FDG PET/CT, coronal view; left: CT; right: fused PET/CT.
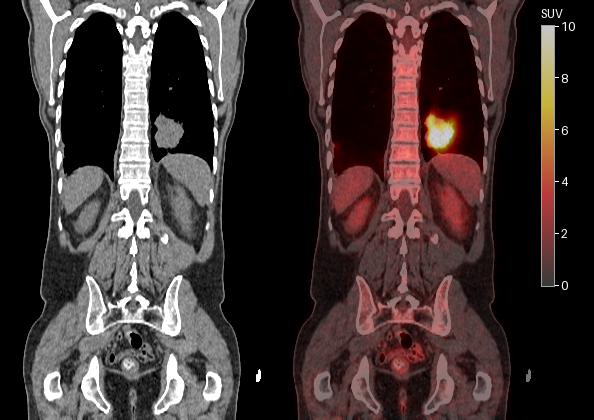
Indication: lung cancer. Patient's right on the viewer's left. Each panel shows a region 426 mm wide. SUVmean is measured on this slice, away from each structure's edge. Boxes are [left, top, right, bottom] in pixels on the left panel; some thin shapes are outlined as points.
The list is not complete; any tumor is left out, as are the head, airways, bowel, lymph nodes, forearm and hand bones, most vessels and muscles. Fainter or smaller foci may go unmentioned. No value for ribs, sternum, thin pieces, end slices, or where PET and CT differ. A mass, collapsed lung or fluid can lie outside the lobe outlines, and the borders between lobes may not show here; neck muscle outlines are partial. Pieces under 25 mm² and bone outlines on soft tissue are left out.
The plane lies in the back part of the trunk.
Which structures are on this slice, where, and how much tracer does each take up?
| Structure | Location | Uptake |
|---|---|---|
| left kidney | [172, 189, 190, 228] | - |
| right kidney | [76, 201, 98, 230] | SUVmean 2.8 |
| liver | [64, 167, 101, 213] | SUVmean 2.2 |
| left lower lobe | [149, 51, 211, 166] and [151, 139, 162, 160] | SUVmean 0.6 |
| right lower lobe | [62, 41, 120, 177] | SUVmean 0.5 |
| left upper lobe | [153, 13, 204, 65] | SUVmean 0.5 |
| right upper lobe | [71, 13, 122, 51] | SUVmean 0.5 |
| spleen | [162, 154, 209, 205] | SUVmean 2.1 |
| left deep back muscles | [138, 240, 176, 290] and [139, 0, 159, 18] | SUVmean 0.7 |
| right deep back muscles | [90, 232, 130, 297] and [113, 0, 134, 20] | SUVmean 0.7 |
| left gluteus maximus | [198, 309, 228, 374] and [198, 411, 219, 419] | SUVmean 0.7 |
| right gluteus maximus | [35, 302, 73, 376] and [41, 401, 69, 419] | SUVmean 0.7 |
| left gluteus medius | [179, 281, 195, 350] | SUVmean 0.6 |
| right gluteus medius | [76, 283, 89, 320] | SUVmean 0.8 |
| left psoas | [151, 195, 160, 215] | - |
| right psoas | [113, 201, 115, 205] | - |
| left hip bone | [154, 354, 183, 413] | SUVmean 1.0 |
| left ilium | [163, 276, 181, 335] | SUVmean 1.7 |
| right ilium | [86, 276, 105, 333] | SUVmean 1.7 |
| right hip bone | [81, 356, 108, 411] | SUVmean 0.9 |
| sacrum | [101, 294, 164, 331] | SUVmean 1.4 |
| left femur | [203, 371, 220, 400] | SUVmean 0.5 |
| right femur | [44, 371, 61, 400] | SUVmean 0.5 |
| left scapula | outline 224,0 225,0 225,6 224,7 224,10 220,17 220,61 219,62 219,68 220,69 220,87 221,88 221,93 222,94 222,98 218,98 218,88 219,87 219,84 220,83 220,81 219,80 219,75 218,74 218,62 219,61 219,54 220,53 220,32 219,31 219,26 218,25 218,22 217,21 217,19 215,18 213,14 211,14 211,13 209,12 207,7 217,7 219,5 220,2 223,2 | SUVmean 1.2 |
| right scapula | outline 39,0 48,0 48,3 51,7 55,15 64,15 66,11 68,11 69,13 69,14 68,14 67,16 65,16 64,18 62,18 61,20 59,20 55,22 55,25 53,26 53,31 52,32 52,35 51,36 51,61 52,62 52,65 51,66 51,72 50,73 50,78 51,79 51,91 52,92 52,95 53,96 53,102 52,104 50,104 49,102 49,96 50,95 50,69 51,68 51,52 50,51 50,36 51,35 51,28 52,27 52,22 51,21 51,19 49,18 45,10 45,7 42,5 41,2 39,1 | SUVmean 0.9 |
| vertebrae (parts of 16 levels) | [135, 4, 138, 12] and [151, 7, 157, 18] and [118, 9, 124, 18] and [128, 17, 148, 27] and [124, 28, 134, 36] and [141, 28, 150, 36] and [127, 43, 147, 61] and [124, 62, 147, 78] and [123, 77, 146, 93] and [124, 94, 147, 108] and [123, 111, 147, 125] and [121, 124, 148, 141] and [120, 144, 148, 160] and [118, 163, 150, 183] and [120, 184, 148, 201] and outline 123,208 126,208 133,221 131,233 126,237 125,219 116,218 115,220 111,220 110,218 112,214 117,214 and [137, 208, 152, 237] and [118, 227, 123, 237] and [145, 229, 148, 237] and [161, 234, 166, 243] and [130, 238, 136, 256] and [131, 262, 136, 278] and [128, 281, 136, 291] | SUVmean 3.0 |
| right ribs | [85, 4, 116, 14] and [71, 19, 83, 29] and [117, 24, 122, 33] and [64, 39, 72, 51] and [123, 39, 127, 51] and [123, 54, 125, 65] and [59, 60, 65, 74] and [57, 81, 62, 95] and [56, 107, 61, 119] and [56, 129, 59, 143] and [57, 152, 61, 168] and [59, 176, 61, 192] and [59, 216, 61, 228] | - |
| left ribs | [159, 2, 186, 12] and [188, 15, 199, 25] and [151, 22, 156, 33] and [199, 36, 207, 50] and [147, 39, 152, 53] and [148, 56, 150, 65] and [205, 56, 209, 68] and [208, 79, 213, 95] and [212, 105, 216, 119] and [214, 127, 216, 143] and [212, 157, 216, 171] and [210, 189, 211, 200] and [205, 221, 208, 228] | - |
Increased uptake in the left lung field, in or next to the left lower lobe covers [154, 111, 188, 155] (peak above SUV 10, the top of the scale).